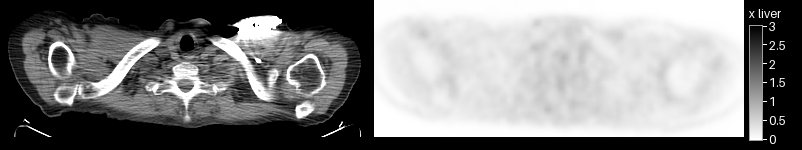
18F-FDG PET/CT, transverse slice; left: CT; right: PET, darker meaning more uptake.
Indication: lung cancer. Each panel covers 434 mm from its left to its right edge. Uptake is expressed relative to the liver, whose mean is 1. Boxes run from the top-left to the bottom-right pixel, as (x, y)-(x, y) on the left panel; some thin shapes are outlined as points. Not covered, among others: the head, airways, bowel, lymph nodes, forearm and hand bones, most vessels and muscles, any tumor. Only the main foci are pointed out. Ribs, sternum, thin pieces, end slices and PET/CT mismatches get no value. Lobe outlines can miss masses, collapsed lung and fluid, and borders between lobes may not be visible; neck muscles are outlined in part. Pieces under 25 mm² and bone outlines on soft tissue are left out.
The slice passes through the thoracic inlet.
On this slice:
Left paraspinal muscles: (191, 95)-(213, 115); about 0.6 x liver
Right paraspinal muscles: (157, 94)-(179, 113); about 0.6 x liver
Left clavicle: outline (222, 39) (235, 44) (244, 53) (257, 77) (277, 93) (272, 100) (265, 100) (256, 94) (244, 67) (216, 44)
Right clavicle: outline (148, 40) (153, 40) (156, 44) (141, 55) (112, 88) (90, 96) (82, 96) (78, 92) (80, 84) (95, 84) (107, 79) (133, 48); about 0.3 x liver
Left humerus: (287, 54)-(324, 96); about 0.2 x liver
Right humerus: (49, 40)-(73, 80); about 0.3 x liver
Left scapula: (296, 97)-(314, 116) and (268, 72)-(276, 88)
Right scapula: (55, 76)-(78, 102)
Vertebrae (parts of two levels): (172, 62)-(197, 78) and outline (177, 77) (179, 78) (174, 81) (175, 84) (183, 93) (194, 87) (191, 78) (213, 85) (216, 92) (213, 95) (199, 92) (190, 98) (186, 107) (183, 99) (171, 91) (154, 93) (157, 83)
Left rib: (213, 84)-(225, 91)